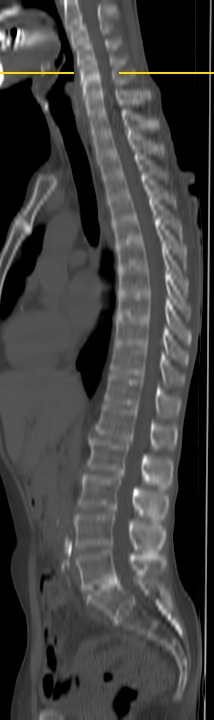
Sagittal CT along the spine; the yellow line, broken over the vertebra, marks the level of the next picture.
The line runs through the body of C5.
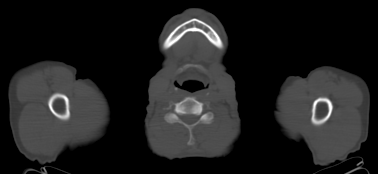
Axial CT, bone window.
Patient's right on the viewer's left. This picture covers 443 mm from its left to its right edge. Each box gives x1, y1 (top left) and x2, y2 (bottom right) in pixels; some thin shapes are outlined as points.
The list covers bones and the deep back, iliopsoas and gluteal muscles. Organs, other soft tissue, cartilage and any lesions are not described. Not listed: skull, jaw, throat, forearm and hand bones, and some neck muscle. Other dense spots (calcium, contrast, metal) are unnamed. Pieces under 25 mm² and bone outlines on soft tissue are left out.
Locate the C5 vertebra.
At x1=166 y1=98 x2=202 y2=114 and x1=164 y1=116 x2=181 y2=122 and x1=201 y1=120 x2=210 y2=123.
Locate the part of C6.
At x1=183 y1=112 x2=212 y2=144 and x1=166 y1=113 x2=177 y2=117.
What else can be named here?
Right humerus: x1=48 y1=93 x2=69 y2=120
Left deep back muscles (part): x1=198 y1=130 x2=209 y2=142
Left humerus: x1=311 y1=97 x2=332 y2=126